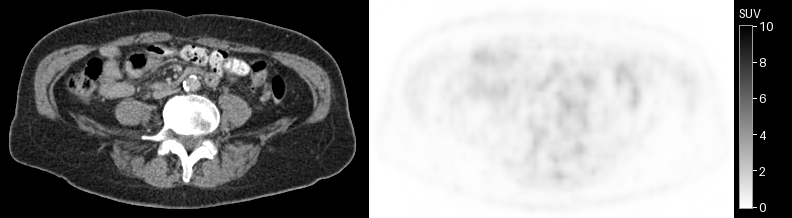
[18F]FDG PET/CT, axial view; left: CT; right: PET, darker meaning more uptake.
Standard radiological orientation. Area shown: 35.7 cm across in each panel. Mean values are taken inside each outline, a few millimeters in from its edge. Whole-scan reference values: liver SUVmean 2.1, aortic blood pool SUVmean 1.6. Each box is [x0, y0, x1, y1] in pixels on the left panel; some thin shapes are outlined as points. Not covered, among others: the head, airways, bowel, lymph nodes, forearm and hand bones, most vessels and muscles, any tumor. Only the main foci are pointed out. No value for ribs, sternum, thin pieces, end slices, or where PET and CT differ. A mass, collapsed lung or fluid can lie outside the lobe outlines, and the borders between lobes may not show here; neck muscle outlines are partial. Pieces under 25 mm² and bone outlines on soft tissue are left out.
The slice passes through the abdomen.
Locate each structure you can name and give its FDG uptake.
Aorta at [185, 76, 198, 89]. The left deep back muscles are at [195, 147, 256, 186], SUVmean about 0.7. The right deep back muscles are at [112, 142, 179, 186], SUVmean about 0.7. Left psoas [219, 95, 248, 126]: SUVmean about 0.7. Right psoas [115, 99, 151, 124]: SUVmean about 0.9. Vertebrae (parts of two levels) [163, 95, 219, 134] and [143, 131, 162, 140] and [159, 141, 173, 154] and [203, 141, 216, 154] and outline 174,144 181,145 188,158 200,147 205,147 211,158 200,157 191,165 190,178 183,180 182,159 171,150: SUVmean about 1.0.